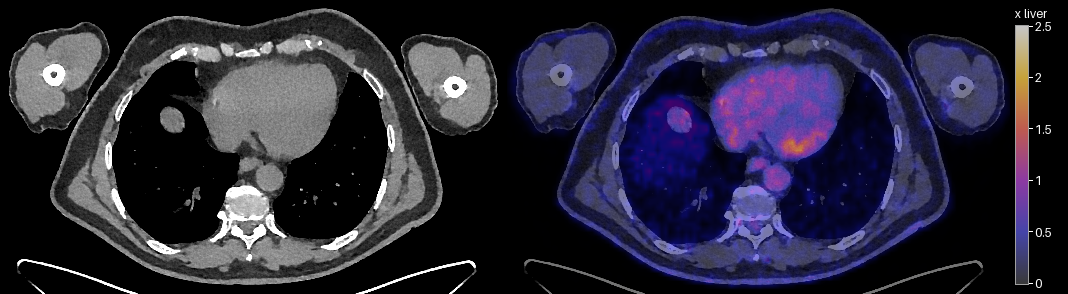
PET/CT with FDG, axial view; CT on the left, PET fused with CT on the right.
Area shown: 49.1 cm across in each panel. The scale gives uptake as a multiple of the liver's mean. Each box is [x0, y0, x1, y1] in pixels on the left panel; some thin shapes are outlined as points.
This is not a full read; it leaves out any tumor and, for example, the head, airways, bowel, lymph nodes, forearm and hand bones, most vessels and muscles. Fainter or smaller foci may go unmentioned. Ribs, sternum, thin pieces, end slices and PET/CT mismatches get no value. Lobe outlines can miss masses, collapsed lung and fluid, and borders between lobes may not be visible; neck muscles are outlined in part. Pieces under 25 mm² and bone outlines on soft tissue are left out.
Lower chest and upper abdomen.
The liver is at [157, 104, 185, 137]. Left lower lobe [273, 110, 388, 238]: mean uptake 0.2 times the liver's. Right lower lobe [112, 95, 239, 243]: mean uptake 0.3 times the liver's. Right middle lobe [129, 61, 194, 102]: mean uptake 0.1 times the liver's. Left upper lobe [335, 72, 380, 117]: mean uptake 0.1 times the liver's. Myocardium outline 311,65 324,65 335,74 339,88 335,115 318,146 298,156 277,155 260,135 260,117 283,85: mean uptake 0.8 times the liver's. Right atrium, [203, 96, 256, 146], mean uptake 0.9 times the liver's. Left ventricle [269, 71, 331, 146]: mean uptake 0.7 times the liver's. Right ventricle [219, 60, 310, 123]: mean uptake 0.8 times the liver's. Aorta, [256, 164, 283, 191], mean uptake 0.9 times the liver's. Inferior vena cava at [213, 138, 237, 151]. The left deep back muscles are at [254, 237, 308, 264], mean uptake 0.3 times the liver's. Right deep back muscles [192, 237, 244, 264]: mean uptake 0.2 times the liver's. Left humerus [444, 75, 466, 97]: mean uptake 0.2 times the liver's. Right humerus [41, 63, 63, 85]: mean uptake 0.2 times the liver's. The sternum is at [236, 50, 258, 56]. The vertebrae (parts of two levels) are at [227, 186, 268, 232] and [232, 222, 242, 231] and [232, 232, 265, 249]. Right ribs: [115, 91, 131, 119] and [106, 144, 111, 169] and [112, 190, 125, 218] and [210, 211, 230, 241] and [148, 241, 179, 253]. Left ribs at [363, 70, 382, 98] and [388, 125, 393, 150] and [374, 179, 385, 209] and [266, 214, 283, 236] and [322, 231, 356, 249].